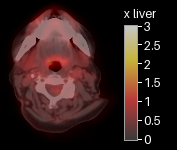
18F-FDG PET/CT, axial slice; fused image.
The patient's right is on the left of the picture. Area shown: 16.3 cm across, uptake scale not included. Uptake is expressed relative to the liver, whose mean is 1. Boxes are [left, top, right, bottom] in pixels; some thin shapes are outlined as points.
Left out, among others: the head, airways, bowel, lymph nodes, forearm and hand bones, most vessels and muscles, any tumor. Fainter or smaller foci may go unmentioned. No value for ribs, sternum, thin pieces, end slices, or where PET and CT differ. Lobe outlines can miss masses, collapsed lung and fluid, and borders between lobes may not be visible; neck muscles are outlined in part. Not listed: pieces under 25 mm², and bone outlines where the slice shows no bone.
Level of the middle cervical spine.
| Structure | Location |
|---|---|
| cervical vertebrae (parts of two levels) | outline 52,74 73,79 71,82 64,79 62,83 58,84 45,83 44,88 50,96 48,97 36,89 36,79 38,76 43,78 and outline 70,83 74,87 72,96 62,96 56,100 50,108 49,104 51,100 49,98 58,96 63,88 |